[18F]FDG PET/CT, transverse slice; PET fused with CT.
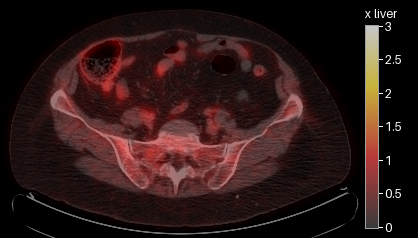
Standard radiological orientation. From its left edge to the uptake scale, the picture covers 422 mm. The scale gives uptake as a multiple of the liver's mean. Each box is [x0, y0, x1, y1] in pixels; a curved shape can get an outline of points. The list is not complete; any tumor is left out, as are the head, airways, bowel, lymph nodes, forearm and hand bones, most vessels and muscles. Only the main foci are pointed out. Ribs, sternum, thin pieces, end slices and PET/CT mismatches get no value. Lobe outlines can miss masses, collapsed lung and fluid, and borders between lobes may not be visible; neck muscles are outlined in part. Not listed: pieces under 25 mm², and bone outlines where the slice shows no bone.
The slice passes through the pelvis.
| Structure | Location | Uptake |
|---|---|---|
| left iliac artery | [208, 110, 215, 116] | - |
| right iliac artery | [139, 112, 146, 119] | - |
| left iliac vein | [206, 123, 217, 134] | - |
| right iliac vein | [142, 115, 151, 125] | - |
| left paraspinal muscles | [180, 182, 203, 196] | about 0.3 x liver |
| right paraspinal muscles | [150, 179, 171, 196] | about 0.4 x liver |
| left gluteus maximus | [225, 162, 277, 190] | about 0.3 x liver |
| right gluteus maximus | [74, 156, 131, 189] | about 0.3 x liver |
| left gluteus medius | [239, 118, 299, 167] | about 0.3 x liver |
| right gluteus medius | [53, 112, 115, 163] | about 0.4 x liver |
| left iliopsoas muscle | outline 280,105 278,115 264,128 242,138 231,139 213,121 214,114 223,110 233,120 235,129 245,129 268,117 | about 0.3 x liver |
| right iliopsoas muscle | [82, 109, 140, 135] | about 0.4 x liver |
| left iliac bone | outline 291,94 295,94 301,102 299,116 274,124 263,135 245,145 232,175 219,188 212,189 208,184 209,180 214,176 218,164 224,160 227,145 249,139 263,131 281,114 | about 0.6 x liver |
| right iliac bone | outline 60,89 74,111 91,125 127,140 128,151 147,181 144,188 137,186 125,174 113,146 105,137 87,127 80,119 51,105 51,97 | about 0.7 x liver |
| sacrum | [129, 131, 226, 191] | about 0.8 x liver |